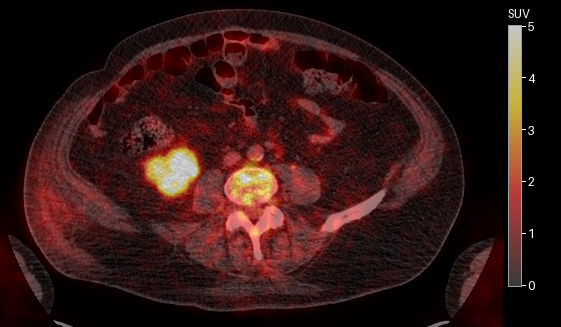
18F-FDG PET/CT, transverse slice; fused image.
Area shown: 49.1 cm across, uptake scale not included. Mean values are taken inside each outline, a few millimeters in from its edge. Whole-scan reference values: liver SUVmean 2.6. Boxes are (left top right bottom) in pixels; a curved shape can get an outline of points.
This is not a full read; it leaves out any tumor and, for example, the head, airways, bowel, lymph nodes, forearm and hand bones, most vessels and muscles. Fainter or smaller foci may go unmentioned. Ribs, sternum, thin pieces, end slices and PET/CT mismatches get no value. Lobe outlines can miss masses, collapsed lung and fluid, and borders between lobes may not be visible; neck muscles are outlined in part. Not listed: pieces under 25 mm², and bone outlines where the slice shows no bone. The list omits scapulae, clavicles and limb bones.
Lower abdomen, at the iliac crests.
| Structure | Location | Uptake |
|---|---|---|
| right kidney | (145 148 196 194) | above the display maximum of SUV 5 |
| aorta | (247 144 263 160) | mean SUV 1.6, below the liver |
| IVC | (224 152 239 164) | - |
| left paraspinal muscles | (265 222 319 272) | mean SUV 1.0 |
| right paraspinal muscles | (187 228 250 274) | mean SUV 0.9 |
| left psoas muscle | (277 165 318 203) | mean SUV 1.1 |
| right psoas muscle | (193 170 223 212) | mean SUV 0.9 |
| left pelvic bone | outline 383,189 386,190 385,196 370,213 349,220 334,231 325,234 321,231 329,218 363,203 | mean SUV 1.2 |
| vertebrae (parts of two levels) | (225 167 277 205) and (268 206 283 225) and outline 265,212 277,218 279,226 271,226 257,237 260,252 260,259 257,259 249,233 242,226 233,229 231,226 238,214 256,226 and (226 215 231 228) | mean SUV 3.2 |
Increased uptake in or close to the right kidney lies at (153 152 197 193); peak above the display maximum of SUV 5.